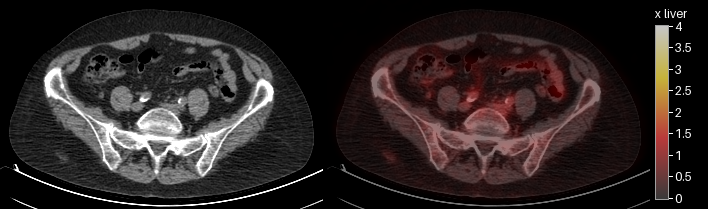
[18F]FDG PET/CT, axial slice; CT on the left, PET fused with CT on the right.
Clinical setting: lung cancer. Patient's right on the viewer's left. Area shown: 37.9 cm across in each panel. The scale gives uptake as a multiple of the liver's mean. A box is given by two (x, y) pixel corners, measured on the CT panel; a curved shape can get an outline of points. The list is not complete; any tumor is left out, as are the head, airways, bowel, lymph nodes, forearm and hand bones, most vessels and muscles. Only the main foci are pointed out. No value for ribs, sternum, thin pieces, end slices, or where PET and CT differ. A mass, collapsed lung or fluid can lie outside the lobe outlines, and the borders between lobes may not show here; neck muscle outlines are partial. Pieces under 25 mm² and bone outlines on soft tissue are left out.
Pelvic level.
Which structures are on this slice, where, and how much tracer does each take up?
| Structure | Location | Uptake |
|---|---|---|
| left iliac artery | (177, 98)-(186, 107) | - |
| right iliac artery | (140, 92)-(150, 101) | - |
| left iliac vein | (163, 103)-(180, 114) | - |
| right iliac vein | (131, 102)-(142, 111) | - |
| left deep back muscles | (160, 160)-(194, 183) | mean uptake 0.3 times the liver's |
| right deep back muscles | (120, 154)-(152, 181) | mean uptake 0.3 times the liver's |
| left gluteus medius | outline (266, 105) (269, 106) (269, 114) (263, 127) (227, 157) (218, 161) (217, 156) (228, 137) | mean uptake 0.3 times the liver's |
| right gluteus medius | outline (51, 99) (64, 105) (86, 124) (99, 145) (99, 153) (56, 118) (49, 106) | mean uptake 0.3 times the liver's |
| left psoas | (187, 90)-(208, 116) | mean uptake 0.3 times the liver's |
| left iliacus | outline (250, 94) (251, 100) (248, 107) (237, 118) (216, 130) (208, 128) (210, 124) (227, 117) (238, 109) | - |
| right psoas | (111, 87)-(132, 110) | mean uptake 0.3 times the liver's |
| right iliacus | (77, 102)-(106, 120) | - |
| left ilium | outline (261, 79) (272, 88) (271, 100) (226, 135) (210, 168) (204, 175) (200, 175) (196, 165) (207, 146) (206, 135) (232, 125) (248, 110) (257, 83) | mean uptake 0.4 times the liver's |
| right ilium | outline (56, 67) (60, 70) (63, 88) (69, 98) (86, 114) (111, 126) (108, 136) (120, 158) (113, 170) (103, 160) (102, 149) (89, 123) (67, 103) (47, 94) (45, 76) | mean uptake 0.5 times the liver's |
| sacrum | outline (112, 127) (138, 134) (145, 131) (177, 139) (202, 135) (205, 142) (199, 149) (186, 155) (169, 149) (159, 160) (155, 172) (155, 160) (148, 149) (144, 146) (137, 149) (127, 148) (117, 143) (111, 137) | mean uptake 0.4 times the liver's |
| vertebra | (137, 108)-(181, 132) | mean uptake 0.6 times the liver's |